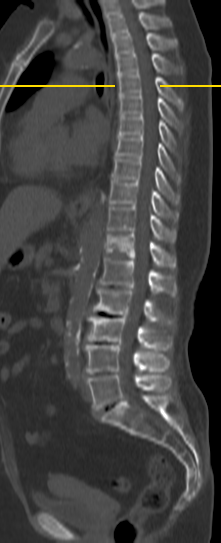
Sagittal CT along the spine; the yellow line, broken over the vertebra, marks the level of the next picture.
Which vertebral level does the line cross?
Level: T5.
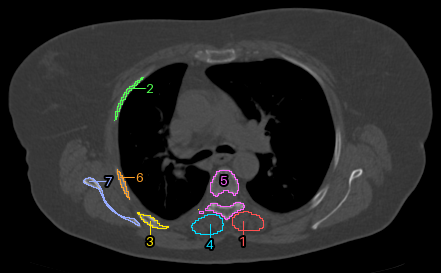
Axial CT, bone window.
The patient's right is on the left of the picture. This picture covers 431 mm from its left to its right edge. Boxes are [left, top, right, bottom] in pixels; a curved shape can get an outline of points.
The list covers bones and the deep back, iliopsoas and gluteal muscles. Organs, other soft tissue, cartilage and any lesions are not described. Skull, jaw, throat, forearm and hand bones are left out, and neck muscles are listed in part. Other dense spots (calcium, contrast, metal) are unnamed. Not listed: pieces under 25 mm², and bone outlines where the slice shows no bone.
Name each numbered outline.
1: left deep back muscles
2: right 3rd rib
3: right 5th rib
4: right deep back muscles
5: T5 vertebra
6: right 4th rib
7: right scapula
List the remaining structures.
Left 3rd rib: [281, 54, 323, 85]
Left 4th rib: [334, 129, 340, 168]
Left 5th rib: [309, 186, 327, 208]
Sternum: [204, 49, 234, 62]
Left scapula: [313, 169, 362, 228]